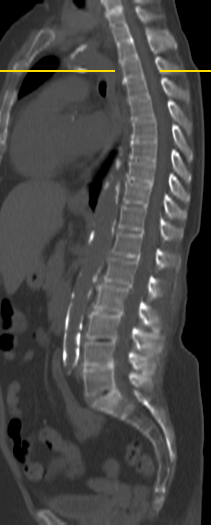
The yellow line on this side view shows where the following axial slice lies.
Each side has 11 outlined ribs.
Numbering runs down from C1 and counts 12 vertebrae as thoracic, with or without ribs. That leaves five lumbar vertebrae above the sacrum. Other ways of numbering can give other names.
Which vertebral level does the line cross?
The line runs through the body of T4.
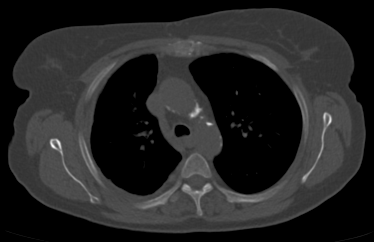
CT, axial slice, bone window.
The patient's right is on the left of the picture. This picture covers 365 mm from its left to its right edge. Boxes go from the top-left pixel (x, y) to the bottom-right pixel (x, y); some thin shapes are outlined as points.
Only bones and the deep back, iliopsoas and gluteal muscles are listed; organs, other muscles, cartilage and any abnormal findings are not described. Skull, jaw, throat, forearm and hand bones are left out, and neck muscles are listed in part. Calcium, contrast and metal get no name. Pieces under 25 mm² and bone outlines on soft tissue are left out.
[{"structure": "T4 vertebra", "location": "(181, 152) to (210, 178) and (181, 186) to (211, 215)"}, {"structure": "left 3rd rib", "location": "(251, 54) to (277, 70)"}, {"structure": "left 4th rib", "location": "(294, 88) to (307, 141)"}, {"structure": "left 5th rib", "location": "outline (277, 186) (279, 187) (276, 192) (257, 201) (230, 200) (221, 189) (244, 196) (259, 196) (268, 193)"}, {"structure": "right 3rd rib", "location": "(86, 63) to (114, 99)"}, {"structure": "right 4th rib", "location": "(80, 136) to (105, 187)"}, {"structure": "right 5th rib", "location": "(138, 182) to (179, 207)"}, {"structure": "sternum", "location": "(171, 41) to (198, 55)"}, {"structure": "left scapula", "location": "outline (325, 112) (330, 115) (331, 122) (324, 133) (323, 148) (313, 169) (302, 182) (303, 176) (313, 165) (321, 147) (322, 117)"}, {"structure": "right scapula", "location": "outline (53, 138) (59, 140) (61, 144) (64, 163) (68, 170) (98, 201) (92, 202) (85, 189) (66, 171) (60, 153) (50, 145) (50, 140)"}, {"structure": "left deep back muscles", "location": "(203, 194) to (230, 215)"}, {"structure": "right deep back muscles", "location": "(165, 196) to (193, 215)"}]